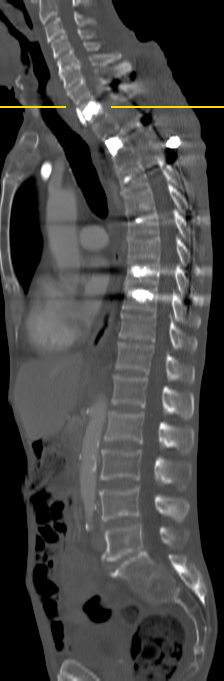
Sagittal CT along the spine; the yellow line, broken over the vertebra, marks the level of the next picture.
The slice is at T1.
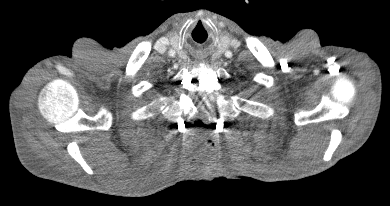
Axial CT, soft-tissue window.
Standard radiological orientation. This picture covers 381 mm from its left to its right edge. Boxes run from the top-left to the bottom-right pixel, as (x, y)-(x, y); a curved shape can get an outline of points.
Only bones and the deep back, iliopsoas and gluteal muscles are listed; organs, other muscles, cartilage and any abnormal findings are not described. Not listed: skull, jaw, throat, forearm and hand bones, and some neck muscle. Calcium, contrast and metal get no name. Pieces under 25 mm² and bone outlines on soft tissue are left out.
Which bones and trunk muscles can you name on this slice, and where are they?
[{"structure": "T1 vertebra", "location": "(188, 68)-(219, 90)"}, {"structure": "part of T2", "location": "(217, 96)-(237, 116) and (181, 96)-(193, 107)"}, {"structure": "left clavicle", "location": "(246, 37)-(273, 68)"}, {"structure": "right clavicle", "location": "(126, 40)-(150, 78)"}, {"structure": "left humerus", "location": "(327, 75)-(356, 105)"}, {"structure": "right humerus", "location": "(38, 78)-(79, 125)"}, {"structure": "left scapula", "location": "outline (325, 94) (349, 106) (344, 116) (332, 122) (341, 140) (328, 160) (324, 159) (324, 154) (330, 140) (330, 128) (320, 122) (304, 125) (295, 122) (296, 112) (312, 110)"}, {"structure": "right scapula", "location": "(55, 108)-(111, 136) and outline (75, 139) (91, 173) (85, 171) (68, 152) (68, 145)"}, {"structure": "left deep back muscles", "location": "(208, 142)-(233, 155)"}, {"structure": "right deep back muscles", "location": "(162, 141)-(180, 159)"}, {"structure": "right ribs", "location": "(133, 80)-(151, 95) and (132, 96)-(174, 119)"}, {"structure": "left ribs", "location": "(254, 74)-(271, 85) and (228, 95)-(274, 117)"}]